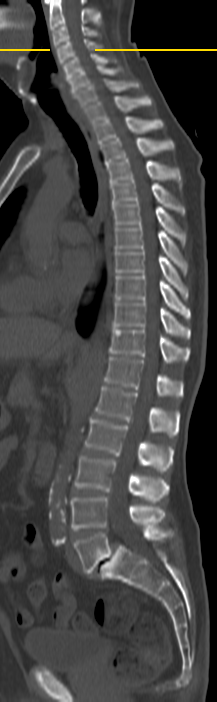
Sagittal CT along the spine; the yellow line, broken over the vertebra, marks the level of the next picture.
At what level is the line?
The line runs through the body of C4.
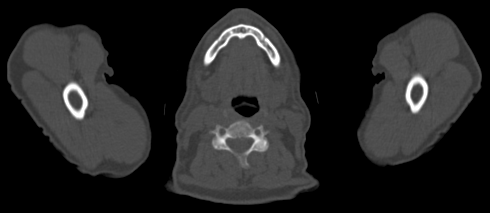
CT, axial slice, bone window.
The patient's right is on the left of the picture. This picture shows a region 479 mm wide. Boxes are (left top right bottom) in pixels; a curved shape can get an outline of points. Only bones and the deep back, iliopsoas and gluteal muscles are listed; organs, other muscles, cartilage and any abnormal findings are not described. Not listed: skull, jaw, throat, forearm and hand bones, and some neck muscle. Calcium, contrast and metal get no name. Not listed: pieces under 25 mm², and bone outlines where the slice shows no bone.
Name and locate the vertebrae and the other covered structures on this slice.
Labeled structures:
C4: (210 121 268 168)
Left humerus: (405 72 427 114)
Right humerus: (63 80 87 120)